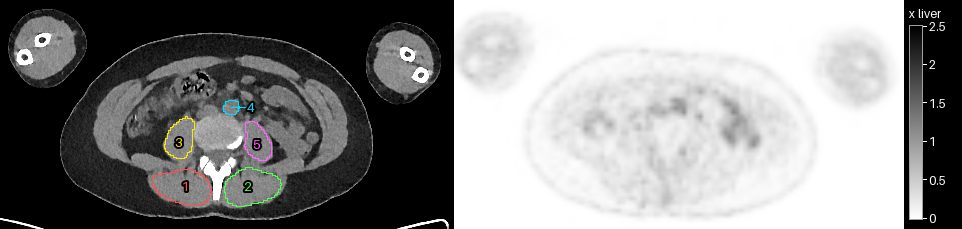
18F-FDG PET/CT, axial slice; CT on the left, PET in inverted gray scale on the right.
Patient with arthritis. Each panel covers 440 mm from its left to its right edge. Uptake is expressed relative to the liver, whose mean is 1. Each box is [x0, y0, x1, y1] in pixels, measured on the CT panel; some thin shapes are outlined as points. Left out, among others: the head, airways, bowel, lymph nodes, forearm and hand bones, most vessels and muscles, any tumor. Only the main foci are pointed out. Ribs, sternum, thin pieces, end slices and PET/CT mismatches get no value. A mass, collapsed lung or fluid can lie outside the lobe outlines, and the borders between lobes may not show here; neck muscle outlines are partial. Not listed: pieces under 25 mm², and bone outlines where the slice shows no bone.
Abdominal level.
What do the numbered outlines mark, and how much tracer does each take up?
1: right paraspinal muscles, about 0.3 x liver
2: left paraspinal muscles, about 0.2 x liver
3: right psoas muscle, about 0.3 x liver
4: aorta
5: left psoas muscle, about 0.3 x liver
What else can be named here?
Vertebrae (parts of two levels): [230, 139, 240, 148] and [199, 156, 207, 168] and [228, 158, 235, 166] and [204, 162, 231, 198]